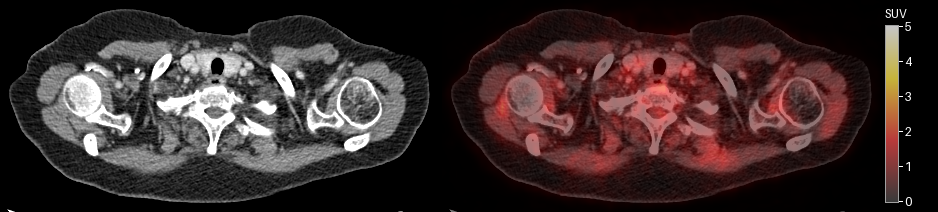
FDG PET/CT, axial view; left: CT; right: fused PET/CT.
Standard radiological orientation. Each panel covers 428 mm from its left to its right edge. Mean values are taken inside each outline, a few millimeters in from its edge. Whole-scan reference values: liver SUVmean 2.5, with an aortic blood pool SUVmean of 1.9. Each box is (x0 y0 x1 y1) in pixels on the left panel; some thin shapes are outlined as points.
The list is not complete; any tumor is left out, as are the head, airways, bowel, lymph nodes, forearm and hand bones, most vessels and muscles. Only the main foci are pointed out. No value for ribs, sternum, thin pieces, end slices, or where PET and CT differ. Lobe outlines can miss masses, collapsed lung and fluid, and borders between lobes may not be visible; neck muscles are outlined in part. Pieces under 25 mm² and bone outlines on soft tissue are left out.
The slice passes through the thoracic inlet.
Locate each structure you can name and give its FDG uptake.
Left thyroid lobe, (217 53 240 76), SUVmean about 1.1, below the liver. The right thyroid lobe is at (196 52 216 75). Left deep back muscles, (221 128 244 152), SUVmean about 1.0. Right deep back muscles, (182 122 206 149), SUVmean about 0.8. Left clavicle: (271 64 292 93). The right clavicle is at (151 54 171 81). Left humerus, (337 78 381 129), SUVmean about 0.5. Right humerus, (64 74 102 118), SUVmean about 0.5. Left scapula, (307 103 345 131) and (344 133 369 150), SUVmean about 0.7. Right scapula (85 105 130 134) and (83 133 97 155): SUVmean about 0.8. Vertebrae (parts of two levels) outline 219,87 226,90 229,109 207,106 203,112 210,119 230,113 233,120 221,128 215,152 210,153 207,150 210,134 205,125 195,116 178,113 192,107 205,88 and (236 124 247 133): SUVmean about 1.2. Right rib: (158 96 194 112). The left ribs are at (256 102 275 113) and (244 117 269 134).